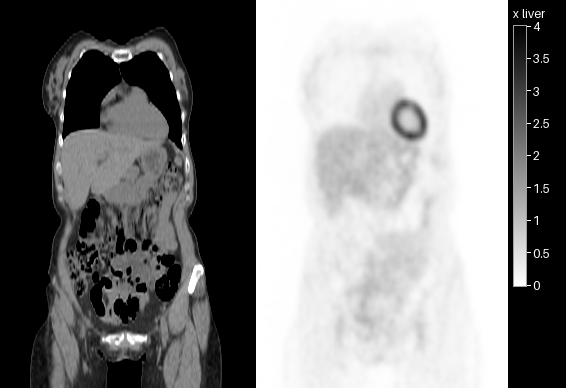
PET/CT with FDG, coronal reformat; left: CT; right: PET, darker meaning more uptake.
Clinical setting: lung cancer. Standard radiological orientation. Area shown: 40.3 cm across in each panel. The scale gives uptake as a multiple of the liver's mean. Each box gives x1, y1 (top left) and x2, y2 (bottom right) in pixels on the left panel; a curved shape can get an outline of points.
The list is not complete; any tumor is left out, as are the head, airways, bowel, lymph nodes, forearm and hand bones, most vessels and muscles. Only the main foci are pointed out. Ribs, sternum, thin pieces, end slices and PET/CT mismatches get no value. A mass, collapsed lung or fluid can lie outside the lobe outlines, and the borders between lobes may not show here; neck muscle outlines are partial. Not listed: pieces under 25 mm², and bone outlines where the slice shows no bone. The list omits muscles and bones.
The plane lies in the front part of the trunk.
[{"structure": "liver", "location": "x1=61 y1=131 x2=159 y2=206", "uptake": "here 1.0 times the whole liver's mean"}, {"structure": "lower lobe of the left lung", "location": "x1=174 y1=138 x2=180 y2=146"}, {"structure": "lower lobe of the right lung", "location": "x1=63 y1=131 x2=66 y2=137"}, {"structure": "middle lobe of the right lung", "location": "x1=64 y1=91 x2=103 y2=130", "uptake": "about 0.2 x liver"}, {"structure": "upper lobe of the left lung", "location": "outline 141,53 155,53 159,62 165,66 175,91 180,113 180,137 174,137 173,140 169,137 171,116 167,112 166,106 162,102 157,102 156,99 150,99 149,94 141,87 140,83 129,83 122,74 121,63 129,63 130,59 135,59", "uptake": "about 0.2 x liver"}, {"structure": "upper lobe of the right lung", "location": "x1=67 y1=50 x2=118 y2=93", "uptake": "about 0.2 x liver"}, {"structure": "pancreas", "location": "x1=126 y1=166 x2=138 y2=180"}, {"structure": "spleen", "location": "x1=174 y1=156 x2=180 y2=165"}, {"structure": "stomach with its contents", "location": "outline 149,147 162,147 165,150 166,159 158,177 155,178 153,184 149,185 142,199 140,193 137,194 135,199 129,199 128,202 109,202 108,199 105,199 104,194 106,191 111,191 112,188 129,188 133,181 136,181 137,178 144,174 141,153 144,150 148,150", "uptake": "about 0.8 x liver"}, {"structure": "heart muscle", "location": "outline 146,103 150,103 151,106 157,106 157,109 165,116 168,130 166,137 162,137 161,140 151,140 150,137 144,137 142,131 137,127 135,121 137,110 140,109 140,106 145,106", "uptake": "up to 3.0 x liver"}, {"structure": "right atrium", "location": "x1=100 y1=91 x2=112 y2=109 and x1=102 y1=113 x2=107 y2=121"}, {"structure": "left ventricle", "location": "x1=141 y1=110 x2=165 y2=137", "uptake": "about 1.1 x liver"}, {"structure": "right ventricle", "location": "x1=108 y1=91 x2=147 y2=137", "uptake": "about 0.7 x liver"}, {"structure": "left external iliac or femoral artery", "location": "x1=160 y1=316 x2=167 y2=340"}, {"structure": "left femoral vein", "location": "x1=160 y1=329 x2=162 y2=337"}]